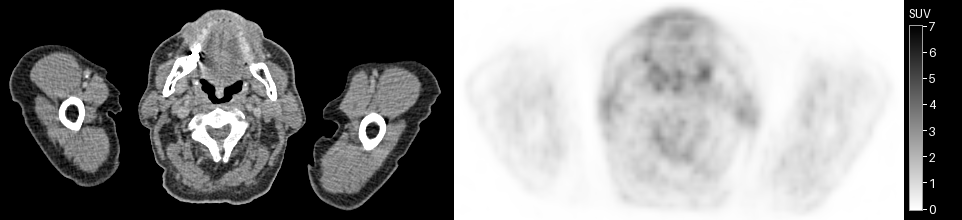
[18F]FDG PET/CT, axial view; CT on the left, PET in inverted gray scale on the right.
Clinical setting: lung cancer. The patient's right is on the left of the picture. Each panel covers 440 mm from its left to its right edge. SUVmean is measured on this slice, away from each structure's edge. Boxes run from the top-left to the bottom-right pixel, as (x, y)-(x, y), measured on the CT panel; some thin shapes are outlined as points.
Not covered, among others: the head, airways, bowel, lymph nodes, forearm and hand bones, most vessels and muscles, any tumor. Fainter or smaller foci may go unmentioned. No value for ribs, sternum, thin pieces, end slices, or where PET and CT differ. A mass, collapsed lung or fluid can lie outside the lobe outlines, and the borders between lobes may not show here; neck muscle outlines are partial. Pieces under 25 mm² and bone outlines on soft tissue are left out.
Level of the upper cervical spine.
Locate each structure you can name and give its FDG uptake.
| Structure | Location | Uptake |
|---|---|---|
| left humerus | (359, 112)-(385, 150) | SUVmean 0.6 |
| right humerus | (59, 96)-(84, 130) | SUVmean 0.8 |
| cervical vertebra | (188, 109)-(247, 161) | SUVmean 1.7 |
Focal uptake at the level of the upper neck, left of the midline, in front of the spine, at (245, 68)-(254, 79): peak SUV 4.1 in this picture.